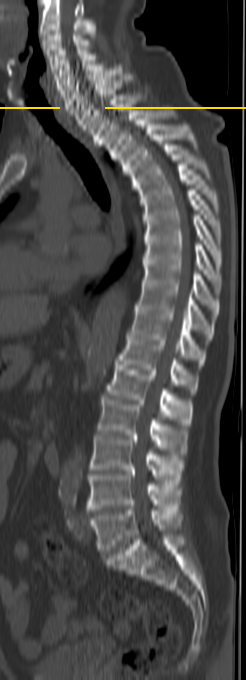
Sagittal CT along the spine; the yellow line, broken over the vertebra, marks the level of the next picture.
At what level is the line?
The line runs through the body of C7.
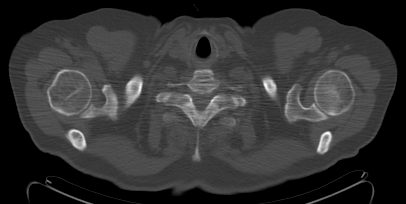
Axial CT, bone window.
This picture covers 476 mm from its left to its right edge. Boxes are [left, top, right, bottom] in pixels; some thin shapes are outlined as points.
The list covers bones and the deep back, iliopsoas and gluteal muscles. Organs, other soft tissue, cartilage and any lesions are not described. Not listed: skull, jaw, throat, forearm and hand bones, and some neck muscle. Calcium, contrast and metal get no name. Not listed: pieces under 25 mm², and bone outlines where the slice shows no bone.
Structures:
- Part of C6: [195, 70, 212, 74]
- C7 vertebra: [186, 73, 218, 93] and [228, 87, 240, 90] and [167, 83, 178, 86]
- Part of T1: [164, 94, 237, 128]
- Part of T2: [223, 118, 234, 126] and [193, 146, 199, 160] and [165, 114, 174, 120]
- Left 1st rib: [237, 96, 245, 105]
- Right 1st rib: [155, 92, 168, 101]
- Left clavicle: [263, 77, 276, 99]
- Right clavicle: [124, 77, 141, 107]
- Left humerus: [313, 70, 355, 117]
- Right humerus: [47, 68, 91, 116]
- Left scapula: [284, 87, 330, 121] and [317, 131, 333, 153]
- Right scapula: [78, 85, 120, 119] and [66, 128, 85, 149]
- Left deep back muscles: [204, 120, 231, 152]
- Right deep back muscles: [166, 114, 192, 150]